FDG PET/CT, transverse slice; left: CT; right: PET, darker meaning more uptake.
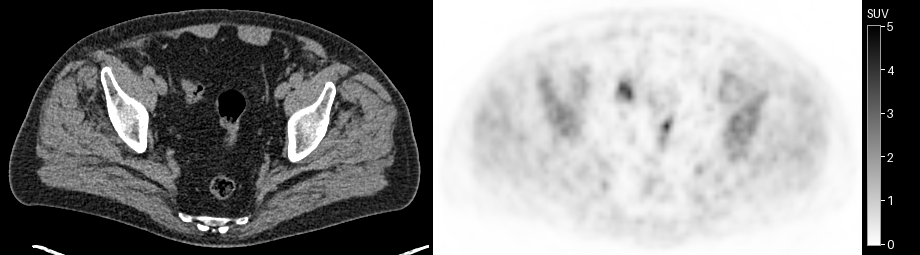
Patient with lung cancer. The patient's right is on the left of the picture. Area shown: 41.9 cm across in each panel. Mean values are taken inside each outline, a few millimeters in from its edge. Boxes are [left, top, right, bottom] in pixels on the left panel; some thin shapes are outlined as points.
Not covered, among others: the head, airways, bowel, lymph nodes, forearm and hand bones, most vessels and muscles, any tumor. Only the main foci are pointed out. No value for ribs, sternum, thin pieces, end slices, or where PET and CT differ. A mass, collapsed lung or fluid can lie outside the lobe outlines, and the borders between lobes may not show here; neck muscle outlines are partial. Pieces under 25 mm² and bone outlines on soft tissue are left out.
The slice passes through the pelvis.
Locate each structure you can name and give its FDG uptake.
[{"structure": "left external iliac artery", "location": "[290, 72, 301, 85]"}, {"structure": "right external iliac artery", "location": "[142, 66, 154, 76]"}, {"structure": "left external iliac vein", "location": "[275, 82, 289, 97]"}, {"structure": "right external iliac vein", "location": "[155, 75, 166, 94]"}, {"structure": "left gluteus maximus", "location": "[252, 163, 385, 228]", "uptake": "SUVmean 0.7"}, {"structure": "right gluteus maximus", "location": "outline 44,146 70,157 86,158 98,165 120,169 149,183 165,197 177,224 162,224 148,213 104,194 47,181 41,171 41,149", "uptake": "SUVmean 0.7"}, {"structure": "left gluteus medius", "location": "[313, 89, 392, 168]", "uptake": "SUVmean 1.0"}, {"structure": "right gluteus medius", "location": "[41, 80, 120, 159]", "uptake": "SUVmean 1.1"}, {"structure": "left gluteus minimus", "location": "outline 344,85 355,88 351,117 337,139 318,154 316,151 335,121 339,92", "uptake": "SUVmean 0.7"}, {"structure": "right gluteus minimus", "location": "outline 84,69 94,71 98,99 117,134 117,141 95,124 85,108 81,94", "uptake": "SUVmean 0.7"}, {"structure": "left iliopsoas", "location": "[286, 65, 340, 111]", "uptake": "SUVmean 1.1"}, {"structure": "right iliopsoas", "location": "[101, 55, 155, 105]", "uptake": "SUVmean 1.0"}, {"structure": "left ilium", "location": "[287, 82, 335, 161]", "uptake": "SUVmean 1.9"}, {"structure": "right ilium", "location": "[101, 68, 148, 151]", "uptake": "SUVmean 1.8"}, {"structure": "sacrum", "location": "[179, 212, 229, 233] and [236, 217, 246, 224]"}]